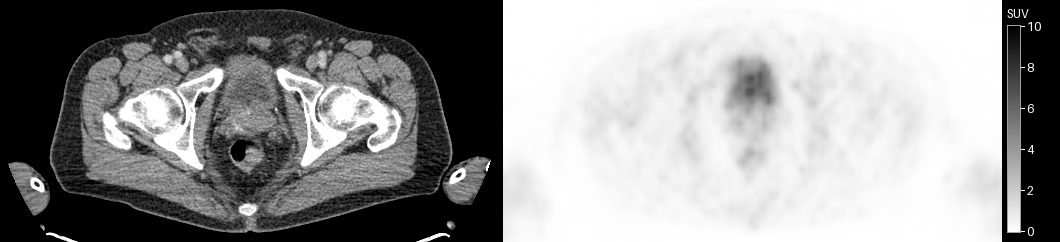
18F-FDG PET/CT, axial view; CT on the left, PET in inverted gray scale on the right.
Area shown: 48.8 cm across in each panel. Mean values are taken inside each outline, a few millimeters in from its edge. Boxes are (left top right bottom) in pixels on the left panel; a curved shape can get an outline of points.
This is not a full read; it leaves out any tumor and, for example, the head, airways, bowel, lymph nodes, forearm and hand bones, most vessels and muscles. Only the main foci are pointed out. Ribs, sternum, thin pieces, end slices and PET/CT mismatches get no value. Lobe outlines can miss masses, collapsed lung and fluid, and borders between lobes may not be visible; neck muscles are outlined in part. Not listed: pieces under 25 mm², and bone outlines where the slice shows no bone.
The slice passes through the pelvis.
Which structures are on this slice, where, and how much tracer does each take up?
Urinary bladder (221 56 277 107): peak SUV 7.0 in this picture. Left femoral artery: (319 52 326 65). Right femoral artery at (164 55 172 63). Left femoral vein at (305 55 318 70). Right femoral vein at (176 57 189 70). Left gluteus maximus, (273 144 412 213), SUVmean 0.4. The right gluteus maximus is at outline 93,143 116,154 150,158 192,178 223,204 226,214 223,217 210,216 144,188 97,177 87,162 88,149, SUVmean 0.5. Right gluteus medius, (82 98 106 139), SUVmean 1.0. The left iliopsoas is at (328 54 367 90), SUVmean 0.7. Right iliopsoas (139 55 170 79): SUVmean 0.7. Left acetabulum, superior pubic ramus and ischium outline 276,69 321,84 323,90 313,106 315,119 346,134 343,140 307,165 301,163 308,139 304,107 299,95 287,90 277,80: SUVmean 1.1. Right acetabulum, superior pubic ramus and ischium, outline 216,67 223,69 223,79 213,90 202,94 195,106 192,143 196,159 201,164 197,168 159,145 154,138 185,122 187,111 177,87 203,77, SUVmean 1.3. Coccyx or lowest sacrum: (239 204 255 214). Left femur, (319 85 401 151), SUVmean 0.6. Right femur, (102 87 181 149), SUVmean 0.7.